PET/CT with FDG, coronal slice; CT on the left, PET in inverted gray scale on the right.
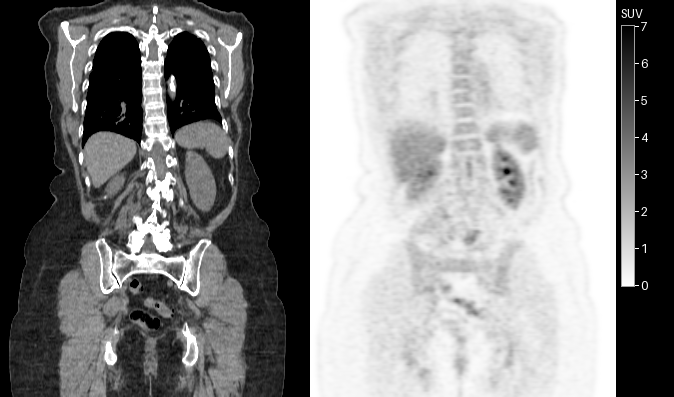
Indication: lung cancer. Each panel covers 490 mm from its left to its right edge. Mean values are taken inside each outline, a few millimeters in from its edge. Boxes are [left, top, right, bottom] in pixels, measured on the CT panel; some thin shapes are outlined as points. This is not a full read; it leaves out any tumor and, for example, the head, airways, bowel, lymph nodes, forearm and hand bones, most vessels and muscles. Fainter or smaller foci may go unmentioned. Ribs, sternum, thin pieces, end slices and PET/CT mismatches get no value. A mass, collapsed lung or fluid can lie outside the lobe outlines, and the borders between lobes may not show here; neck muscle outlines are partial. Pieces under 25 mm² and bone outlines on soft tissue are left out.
The plane lies in the back part of the trunk.
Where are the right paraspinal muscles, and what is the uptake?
At [119, 186, 147, 234] and [133, 9, 150, 31]; mean SUV 1.2.
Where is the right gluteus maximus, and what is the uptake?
At [58, 269, 103, 396]; mean SUV 0.8.
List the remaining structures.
Liver: [83, 132, 136, 187]; mean SUV 2.6
Left gluteus medius: [200, 246, 225, 305]; mean SUV 0.8
Sacrum: [112, 251, 184, 287]; mean SUV 1.6
Left paraspinal muscles: [166, 204, 184, 236] and [157, 9, 173, 31]; mean SUV 1.0
Left ribs: [188, 23, 192, 24] and [169, 28, 179, 36] and [196, 32, 208, 39] and [163, 44, 166, 52] and [208, 47, 214, 55] and [161, 56, 163, 64] and [211, 61, 217, 71] and [213, 77, 218, 87] and [215, 97, 219, 108] and [222, 119, 226, 131] and [229, 148, 232, 157] and [173, 158, 175, 164] and [229, 174, 232, 183]
Upper lobe of the right lung: [93, 32, 139, 69]; mean SUV 0.6, well below the liver
Right scapula: outline 62,21 66,21 67,31 71,39 77,40 84,37 74,47 71,63 74,84 72,92 76,104 75,111 73,110 71,92 73,83 70,69 73,47 63,32
Aorta: [166, 72, 176, 104]
Right ischium: [104, 341, 115, 364]; mean SUV 0.9
Right ribs: [118, 26, 136, 34] and [94, 30, 112, 39] and [139, 42, 143, 50] and [88, 46, 95, 55] and [141, 56, 143, 66] and [85, 63, 91, 73] and [82, 81, 87, 92] and [82, 102, 86, 113] and [79, 126, 82, 136] and [141, 141, 143, 147] and [79, 153, 81, 164] and [141, 163, 145, 169] and [85, 177, 88, 185]
Left pelvic bone: [182, 323, 196, 366]; mean SUV 0.9
Left scapula: outline 238,33 240,33 239,43 232,49 229,56 229,87 225,96 229,73 229,53 226,47 219,43 219,40 226,46 232,46 235,43
Lower lobe of the right lung: [82, 56, 141, 143]; mean SUV 0.8, well below the liver
Left gluteus maximus: [208, 279, 245, 396]; mean SUV 0.8
Right kidney: [107, 174, 123, 196]
Spleen: [175, 121, 228, 157]; mean SUV 1.9, below the liver
Lower lobe of the left lung: [165, 35, 220, 134]; mean SUV 0.7, well below the liver
Right iliac bone: [96, 239, 118, 292]; mean SUV 1.7
Vertebrae (parts of 17 levels): [153, 7, 156, 13] and [152, 18, 154, 22] and [149, 25, 157, 34] and [137, 32, 168, 43] and [144, 44, 147, 59] and [157, 44, 161, 60] and [143, 61, 160, 76] and [142, 77, 160, 90] and [143, 91, 162, 104] and [144, 105, 165, 120] and [144, 121, 167, 136] and [158, 137, 170, 150] and [145, 139, 153, 150] and [166, 155, 172, 166] and [147, 158, 153, 169] and [146, 172, 151, 183] and [149, 172, 175, 199] and [146, 188, 149, 194] and [168, 190, 172, 199] and [152, 197, 160, 212] and [179, 200, 182, 205] and [148, 211, 156, 222] and outline 133,216 137,216 140,230 146,225 151,225 158,234 161,234 165,228 168,231 165,232 161,241 155,240 149,231 136,241 133,230 135,232 140,230 137,229 137,225 133,222 and [139, 220, 145, 229] and [164, 221, 167, 226] and [157, 225, 163, 231] and [126, 232, 142, 248] and [154, 232, 172, 248]; mean SUV 1.9
Left kidney: [184, 151, 215, 212]; mean SUV 3.2, above the liver
Right gluteus medius: [80, 241, 99, 294]; mean SUV 0.8
Upper lobe of the left lung: [172, 32, 191, 41]
Left iliac bone: [180, 239, 209, 296]; mean SUV 1.7
On PET there is increased uptake at [191, 167, 204, 175], [192, 156, 196, 161] and [199, 181, 205, 185], in or next to the left kidney (brightest of these: peak above the display maximum of SUV 7). On PET there is increased uptake at [118, 170, 122, 175], in or next to the right kidney (SUV up to 4.5 here).